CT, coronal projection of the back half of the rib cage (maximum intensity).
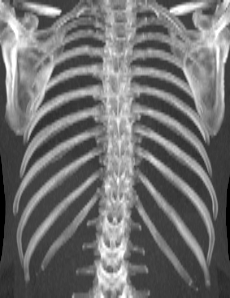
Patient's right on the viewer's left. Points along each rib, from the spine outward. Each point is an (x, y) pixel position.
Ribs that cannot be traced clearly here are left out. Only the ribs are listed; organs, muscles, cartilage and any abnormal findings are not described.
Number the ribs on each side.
Right 1st rib: (87, 2)
Right 2nd rib: (89, 12) (51, 28)
Left 2nd rib: (169, 15)
Right 3rd rib: (91, 21) (70, 25)
Left 3rd rib: (149, 21) (169, 26)
Right 4th rib: (91, 33) (70, 38)
Left 4th rib: (149, 36) (169, 41)
Right 5th rib: (90, 50) (68, 54)
Left 5th rib: (148, 53) (168, 57)
Right 6th rib: (87, 69) (65, 75)
Left 6th rib: (145, 71) (166, 76) (186, 88)
Right 7th rib: (86, 91) (65, 98) (45, 108)
Left 7th rib: (144, 89) (166, 97) (187, 112)
Right 8th rib: (87, 113) (67, 120) (47, 133)
Left 8th rib: (146, 110) (168, 121) (190, 136)
Right 9th rib: (89, 133) (69, 144) (48, 157)
Left 9th rib: (148, 133) (169, 147) (190, 162)
Right 10th rib: (90, 155) (69, 169) (47, 186)
Left 10th rib: (148, 156) (169, 174) (188, 191)
Right 11th rib: (89, 180) (66, 202) (43, 228)
Left 11th rib: (147, 184) (166, 207) (184, 232)
Right 12th rib: (86, 209) (63, 237) (42, 265)
Left 12th rib: (144, 215) (163, 244) (183, 273)